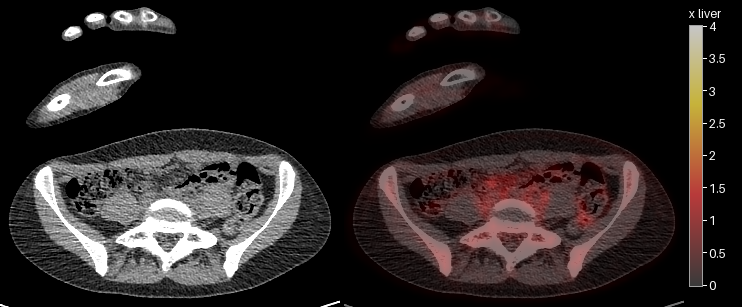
18F-FDG PET/CT, axial slice; CT on the left, PET fused with CT on the right.
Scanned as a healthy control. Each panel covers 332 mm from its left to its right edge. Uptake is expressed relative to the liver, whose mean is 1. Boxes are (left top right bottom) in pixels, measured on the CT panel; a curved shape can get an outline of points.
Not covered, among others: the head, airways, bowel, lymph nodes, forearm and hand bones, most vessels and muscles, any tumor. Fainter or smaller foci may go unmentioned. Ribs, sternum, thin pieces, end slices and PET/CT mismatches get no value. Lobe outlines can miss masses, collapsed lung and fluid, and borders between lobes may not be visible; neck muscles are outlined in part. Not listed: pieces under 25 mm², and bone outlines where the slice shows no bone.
Pelvis.
The right iliac artery is at (142 190 153 198). Left iliac vein at (169 193 198 213). The right iliac vein is at (140 197 151 207). The left deep back muscles are at (171 256 221 284), mean uptake 0.2 times the liver's. Right deep back muscles, (111 253 159 283), mean uptake 0.2 times the liver's. Left gluteus medius outline 297,185 301,198 290,227 270,246 243,263 246,248 273,222: mean uptake 0.2 times the liver's. The right gluteus medius is at outline 37,194 87,251 90,264 46,232 35,207, mean uptake 0.2 times the liver's. Left psoas, (199 185 230 216), mean uptake 0.2 times the liver's. Left iliacus at outline 276,183 278,183 278,193 264,221 244,238 234,241 234,237 266,209 273,198. Right psoas (102 191 138 221): mean uptake 0.2 times the liver's. Right iliacus at outline 59,197 75,217 98,231 102,238 91,238 77,229 63,215 59,206. The left ilium is at outline 282,160 295,173 292,192 275,218 242,251 235,272 228,276 223,267 226,251 255,233 276,206, mean uptake 0.6 times the liver's. Right ilium outline 45,167 50,167 54,198 62,215 86,237 104,247 107,254 104,275 97,272 88,251 35,187 35,177: mean uptake 0.6 times the liver's. Sacrum: outline 162,220 188,222 205,238 196,232 188,232 185,237 190,243 188,247 182,247 178,255 171,255 164,267 162,257 147,246 131,247 117,242 117,237 126,231 141,230 136,233 139,239 155,240 160,250 171,253 185,239 185,234 154,229 156,222. Vertebra at (151 199 188 213).